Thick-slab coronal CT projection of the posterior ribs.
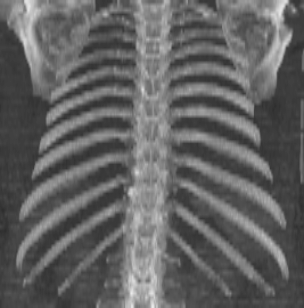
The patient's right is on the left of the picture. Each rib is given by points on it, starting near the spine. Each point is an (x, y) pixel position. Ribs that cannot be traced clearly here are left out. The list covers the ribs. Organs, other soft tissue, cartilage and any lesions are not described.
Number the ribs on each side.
Right rib 1: (122, 7) (102, 12)
Left rib 1: (180, 8) (201, 7)
Right rib 2: (123, 20) (103, 22)
Left rib 2: (182, 20) (202, 19)
Right rib 3: (124, 37) (103, 37)
Left rib 3: (182, 37) (203, 32) (223, 37)
Right rib 4: (124, 53) (103, 54) (82, 61)
Left rib 4: (182, 51) (203, 47) (224, 51)
Right rib 5: (123, 70) (102, 73) (81, 80)
Left rib 5: (181, 70) (202, 68) (223, 72)
Right rib 6: (122, 90) (102, 93) (81, 100)
Left rib 6: (181, 89) (202, 89) (222, 93)
Right rib 7: (122, 110) (101, 113) (80, 121)
Left rib 7: (180, 110) (201, 110) (222, 116)
Right rib 8: (121, 134) (100, 135) (79, 145)
Left rib 8: (180, 135) (200, 137) (221, 145)
Right rib 9: (121, 157) (100, 161) (79, 173)
Left rib 9: (179, 159) (200, 165) (220, 176)
Right rib 10: (120, 180) (98, 190) (77, 203)
Left rib 10: (178, 180) (198, 192) (218, 205)
Right rib 11: (118, 205) (96, 219) (74, 234)
Left rib 11: (177, 207) (196, 222) (215, 238)
Right rib 12: (115, 234) (93, 255) (71, 278)
Left rib 12: (174, 235) (193, 256) (213, 275)